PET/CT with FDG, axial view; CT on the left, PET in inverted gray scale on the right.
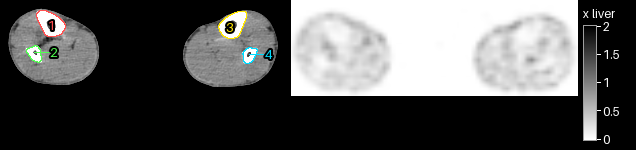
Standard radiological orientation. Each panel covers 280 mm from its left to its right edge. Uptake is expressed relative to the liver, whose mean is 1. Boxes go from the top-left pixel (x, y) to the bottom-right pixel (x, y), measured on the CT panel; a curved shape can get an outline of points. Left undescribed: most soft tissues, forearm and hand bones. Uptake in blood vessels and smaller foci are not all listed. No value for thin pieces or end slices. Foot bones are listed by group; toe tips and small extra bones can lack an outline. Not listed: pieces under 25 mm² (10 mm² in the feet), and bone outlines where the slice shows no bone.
Lower legs.
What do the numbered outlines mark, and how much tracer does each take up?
1: right tibia, about 0.3 x liver
2: right fibula
3: left tibia, about 0.3 x liver
4: left fibula